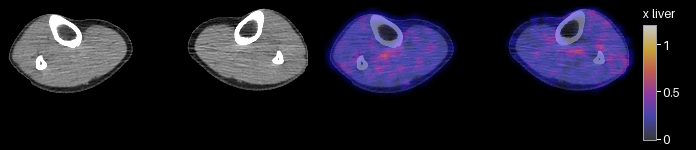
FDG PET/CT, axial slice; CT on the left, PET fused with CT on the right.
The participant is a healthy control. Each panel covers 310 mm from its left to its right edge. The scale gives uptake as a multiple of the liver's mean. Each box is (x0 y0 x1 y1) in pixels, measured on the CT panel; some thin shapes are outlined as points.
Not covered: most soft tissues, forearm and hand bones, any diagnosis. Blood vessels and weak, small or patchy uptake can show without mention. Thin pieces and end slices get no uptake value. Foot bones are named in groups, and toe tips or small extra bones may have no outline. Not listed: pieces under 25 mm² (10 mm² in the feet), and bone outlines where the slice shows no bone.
Lower legs.
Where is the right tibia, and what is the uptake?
At (49 15 81 48); about 0.1 x liver.
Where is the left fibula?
At (273 51 283 64).
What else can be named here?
Right fibula: (36 56 46 69)
Left tibia: (234 10 263 45); about 0.1 x liver